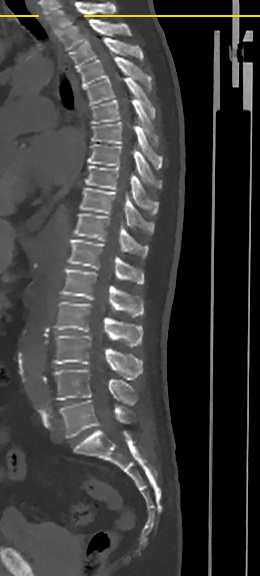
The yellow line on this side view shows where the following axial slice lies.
The line runs through the body of T1.
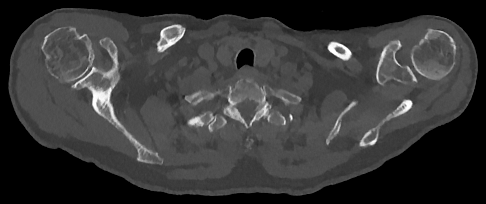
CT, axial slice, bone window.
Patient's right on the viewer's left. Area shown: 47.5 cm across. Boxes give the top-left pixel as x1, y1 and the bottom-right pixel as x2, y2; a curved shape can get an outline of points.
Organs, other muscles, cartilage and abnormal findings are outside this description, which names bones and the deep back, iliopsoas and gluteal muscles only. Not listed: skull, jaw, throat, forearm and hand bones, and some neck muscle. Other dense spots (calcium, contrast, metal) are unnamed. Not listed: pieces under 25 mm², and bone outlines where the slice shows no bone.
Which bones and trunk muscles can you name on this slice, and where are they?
The T1 vertebra is at x1=228 y1=82 x2=264 y2=104 and x1=254 y1=113 x2=263 y2=119 and x1=230 y1=114 x2=240 y2=119. Part of T2 at x1=208 y1=107 x2=238 y2=130 and x1=254 y1=105 x2=284 y2=126. The left 1st rib is at x1=264 y1=86 x2=300 y2=104. Right 1st rib at x1=186 y1=87 x2=230 y2=104. The right 2nd rib is at x1=186 y1=111 x2=214 y2=125. Left clavicle: x1=324 y1=38 x2=349 y2=58. Right clavicle: x1=159 y1=24 x2=187 y2=50. Left humerus at x1=410 y1=28 x2=458 y2=81. Right humerus: x1=42 y1=27 x2=94 y2=83. Left scapula: x1=377 y1=38 x2=421 y2=87 and outline 402,97 409,99 412,106 406,112 387,119 378,128 375,143 357,146 357,137 375,127 399,104 and x1=328 y1=114 x2=346 y2=143. Right scapula at outline 92,65 104,73 111,73 108,107 114,118 145,150 157,154 160,164 142,162 129,140 93,109 90,94 70,86 and x1=102 y1=39 x2=115 y2=55. Left deep back muscles at x1=255 y1=122 x2=283 y2=153. The right deep back muscles are at x1=212 y1=123 x2=242 y2=156.